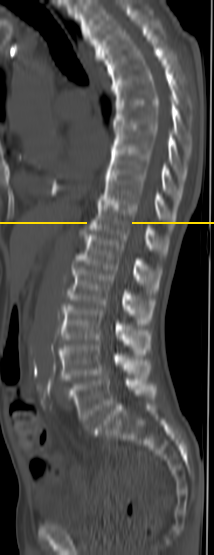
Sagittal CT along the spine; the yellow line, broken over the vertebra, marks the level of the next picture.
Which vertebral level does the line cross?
The slice is at T12.
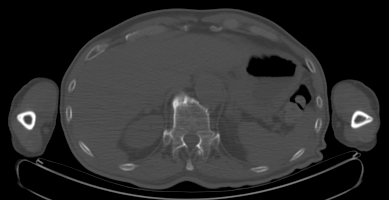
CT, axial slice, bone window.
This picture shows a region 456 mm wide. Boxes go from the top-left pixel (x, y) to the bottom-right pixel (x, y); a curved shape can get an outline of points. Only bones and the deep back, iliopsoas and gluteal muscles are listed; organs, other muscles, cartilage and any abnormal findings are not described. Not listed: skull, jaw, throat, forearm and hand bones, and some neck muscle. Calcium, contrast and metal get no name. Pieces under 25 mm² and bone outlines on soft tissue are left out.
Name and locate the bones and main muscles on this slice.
The part of T11 is at (187, 160) to (192, 169). T12 vertebra: (170, 97) to (213, 159). The left 7th rib is at (306, 59) to (315, 72). The left 8th rib is at (316, 96) to (321, 108). Left 9th rib: (315, 119) to (321, 131). The left 10th rib is at (290, 149) to (303, 160). Left 11th rib at (251, 167) to (267, 172). The left 12th rib is at (212, 133) to (219, 144). Right 7th rib: (85, 46) to (102, 59). The right 8th rib is at (69, 80) to (74, 91). Right 9th rib: (66, 106) to (71, 121). Right 10th rib at (79, 142) to (92, 156). Right 11th rib: (120, 164) to (136, 170). Right 12th rib: (163, 133) to (168, 144). Left humerus: (351, 110) to (372, 128). The right humerus is at (17, 110) to (35, 130). Left deep back muscles: (196, 159) to (244, 177). The right deep back muscles are at (141, 156) to (182, 176).